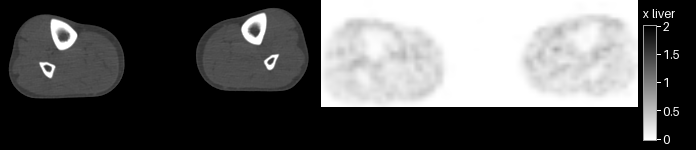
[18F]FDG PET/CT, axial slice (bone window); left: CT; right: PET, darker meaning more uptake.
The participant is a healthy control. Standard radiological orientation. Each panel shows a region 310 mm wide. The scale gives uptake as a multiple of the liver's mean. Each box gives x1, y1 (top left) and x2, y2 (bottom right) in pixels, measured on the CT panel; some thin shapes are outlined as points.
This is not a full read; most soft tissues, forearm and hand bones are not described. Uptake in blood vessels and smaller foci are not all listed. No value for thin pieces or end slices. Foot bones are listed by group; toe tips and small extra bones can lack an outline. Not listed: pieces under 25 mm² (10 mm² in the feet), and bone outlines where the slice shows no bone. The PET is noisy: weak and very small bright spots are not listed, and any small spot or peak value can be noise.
Lower legs.
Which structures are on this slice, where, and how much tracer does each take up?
| Structure | Location | Uptake |
|---|---|---|
| left fibula | x1=264 y1=53 x2=278 y2=70 | - |
| right fibula | x1=39 y1=61 x2=55 y2=78 | - |
| left tibia | x1=240 y1=12 x2=267 y2=45 | mean uptake 0.2 times the liver's |
| right tibia | x1=49 y1=18 x2=77 y2=51 | mean uptake 0.2 times the liver's |